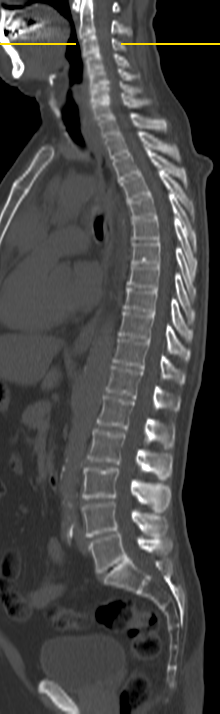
Sagittal CT along the spine; the yellow line, broken over the vertebra, marks the level of the next picture.
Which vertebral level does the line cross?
The line crosses the C3 vertebral body.
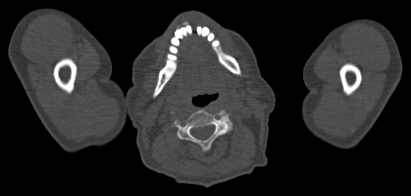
CT, axial slice, bone window.
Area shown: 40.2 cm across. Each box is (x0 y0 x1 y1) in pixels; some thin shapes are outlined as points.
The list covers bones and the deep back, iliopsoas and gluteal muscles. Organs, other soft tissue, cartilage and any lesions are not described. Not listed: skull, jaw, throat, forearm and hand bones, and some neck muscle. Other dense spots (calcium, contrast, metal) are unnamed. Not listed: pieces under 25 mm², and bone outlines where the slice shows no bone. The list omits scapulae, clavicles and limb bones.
Structures:
- C3 vertebra: (172 110 231 151)